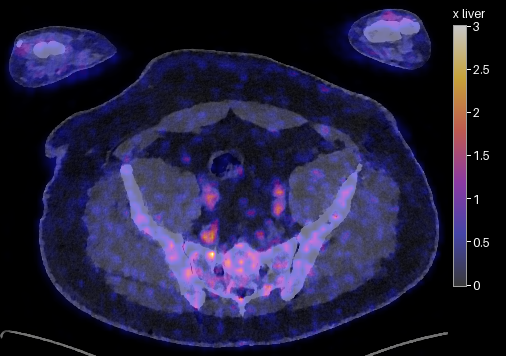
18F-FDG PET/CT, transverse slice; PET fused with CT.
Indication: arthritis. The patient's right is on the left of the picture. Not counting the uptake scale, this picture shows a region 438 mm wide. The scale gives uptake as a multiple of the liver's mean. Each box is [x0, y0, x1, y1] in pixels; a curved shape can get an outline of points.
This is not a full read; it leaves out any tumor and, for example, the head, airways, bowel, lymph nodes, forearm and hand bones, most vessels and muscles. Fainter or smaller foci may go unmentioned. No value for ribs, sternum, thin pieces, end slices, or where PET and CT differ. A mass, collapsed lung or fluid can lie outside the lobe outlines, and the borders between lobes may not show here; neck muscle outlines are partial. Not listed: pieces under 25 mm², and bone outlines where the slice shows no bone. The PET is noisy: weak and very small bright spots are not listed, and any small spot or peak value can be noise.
Pelvic level.
The left iliac artery is at [273, 187, 283, 195]. The right iliac artery is at [203, 184, 214, 194]. The left iliac vein is at [273, 196, 285, 214]. The right iliac vein is at [201, 195, 215, 206]. The left deep back muscles are at [250, 298, 275, 314], mean uptake 0.3 times the liver's. Right deep back muscles, [209, 296, 237, 315], mean uptake 0.4 times the liver's. Left gluteus maximus, [298, 270, 372, 305], mean uptake 0.3 times the liver's. Right gluteus maximus [106, 278, 183, 311]: mean uptake 0.3 times the liver's. The left gluteus medius is at [313, 179, 394, 275], mean uptake 0.3 times the liver's. Right gluteus medius, [86, 187, 172, 285], mean uptake 0.3 times the liver's. Left gluteus minimus, outline 366,173 377,179 377,185 365,212 351,228 335,232 349,214 356,181, mean uptake 0.3 times the liver's. Right gluteus minimus outline 113,178 120,181 125,193 129,217 149,238 132,234 116,220 109,192 109,182: mean uptake 0.3 times the liver's. Left iliopsoas [289, 150, 354, 223]: mean uptake 0.3 times the liver's. Right iliopsoas [136, 159, 197, 231]: mean uptake 0.3 times the liver's. Left ilium, outline 353,174 356,174 356,182 349,211 325,235 301,288 295,296 285,299 283,289 290,283 300,231 330,207 343,183, mean uptake 0.6 times the liver's. Right ilium outline 122,165 130,166 130,173 150,216 183,240 190,273 203,294 200,306 191,305 181,293 181,286 161,244 139,228 131,217 130,198 121,176: mean uptake 0.7 times the liver's. The sacrum is at [184, 240, 295, 314], mean uptake 0.8 times the liver's.